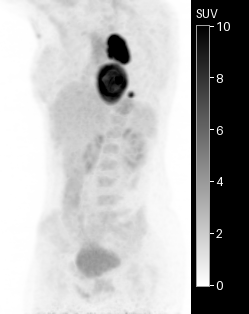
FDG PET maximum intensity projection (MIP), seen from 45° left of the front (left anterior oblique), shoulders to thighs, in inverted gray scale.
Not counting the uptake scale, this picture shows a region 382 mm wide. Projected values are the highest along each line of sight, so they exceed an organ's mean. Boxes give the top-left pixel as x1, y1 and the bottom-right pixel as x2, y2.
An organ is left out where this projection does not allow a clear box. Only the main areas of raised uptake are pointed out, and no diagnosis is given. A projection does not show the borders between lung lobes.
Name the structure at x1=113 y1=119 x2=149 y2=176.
Left kidney, peak SUV 3.7 in this picture.
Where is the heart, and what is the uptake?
At x1=77 y1=50 x2=130 y2=107; peak above SUV 10, the top of the scale.
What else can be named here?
Right kidney: x1=71 y1=127 x2=110 y2=183; peak SUV 4.0 in this picture
Liver: x1=48 y1=81 x2=119 y2=155; projected value about SUV 2.1
Urinary bladder: x1=73 y1=244 x2=121 y2=281; peak SUV 4.2 in this picture
Spleen: x1=124 y1=95 x2=157 y2=140; projected value about SUV 1.8
Increased uptake in the chest, left of the midline covers x1=90 y1=32 x2=130 y2=65 (peak above SUV 10, the top of the scale). A focus of increased uptake lies in the chest, left of the midline, at x1=126 y1=89 x2=136 y2=98; peak SUV 9.0 in this picture.